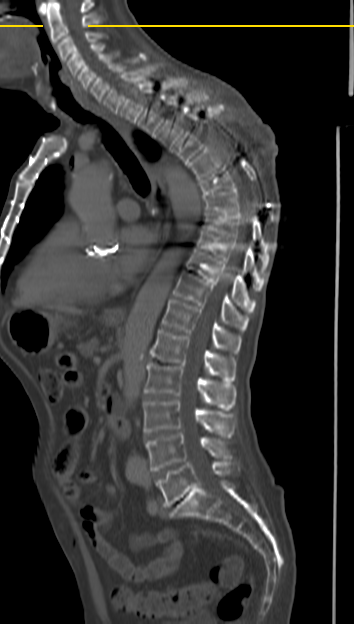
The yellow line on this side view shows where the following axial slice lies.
The line runs through the body of C2.
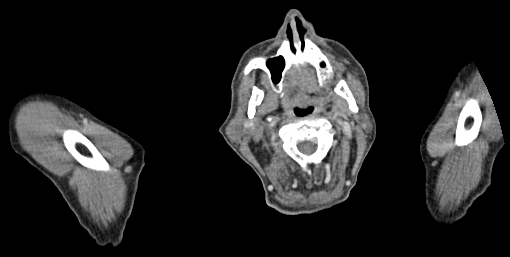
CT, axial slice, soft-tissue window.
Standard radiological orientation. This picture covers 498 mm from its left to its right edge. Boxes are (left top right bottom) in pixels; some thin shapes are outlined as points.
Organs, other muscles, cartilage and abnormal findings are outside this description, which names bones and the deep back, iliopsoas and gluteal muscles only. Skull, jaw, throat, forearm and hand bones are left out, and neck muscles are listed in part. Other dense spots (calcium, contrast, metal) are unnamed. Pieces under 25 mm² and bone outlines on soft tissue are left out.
[{"structure": "C2 vertebra", "location": "(279 120 332 173)"}, {"structure": "left humerus", "location": "(455 100 480 146)"}, {"structure": "right humerus", "location": "(64 130 110 172)"}]